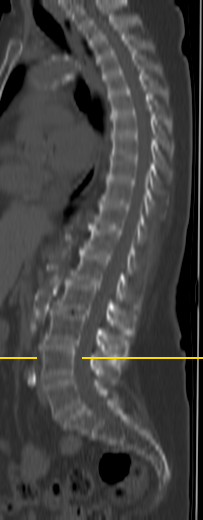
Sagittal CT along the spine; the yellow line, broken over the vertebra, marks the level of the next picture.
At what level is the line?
The line runs through the body of L4.
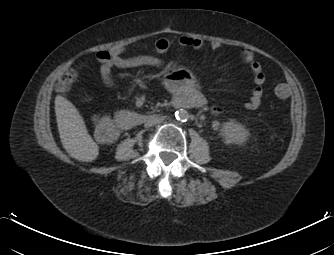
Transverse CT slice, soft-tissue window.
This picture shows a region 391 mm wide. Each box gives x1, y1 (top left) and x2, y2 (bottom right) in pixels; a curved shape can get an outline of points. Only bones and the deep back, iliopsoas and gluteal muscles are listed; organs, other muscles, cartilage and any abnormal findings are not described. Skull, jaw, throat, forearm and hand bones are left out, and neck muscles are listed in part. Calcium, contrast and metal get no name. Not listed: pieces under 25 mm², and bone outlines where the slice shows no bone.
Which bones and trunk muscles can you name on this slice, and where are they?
Labeled structures:
Part of L3: x1=159 y1=180 x2=170 y2=196 and x1=151 y1=164 x2=160 y2=176 and x1=170 y1=166 x2=177 y2=175
L4: outline 169,124 182,131 186,157 204,171 189,166 182,175 178,175 178,166 174,164 166,175 157,162 150,175 144,160 133,162 149,151 150,143 159,128
Left paraspinal muscles: x1=172 y1=173 x2=214 y2=206
Right paraspinal muscles: x1=112 y1=169 x2=156 y2=204
Left psoas muscle: x1=189 y1=131 x2=208 y2=163
Right psoas muscle: x1=116 y1=135 x2=141 y2=160